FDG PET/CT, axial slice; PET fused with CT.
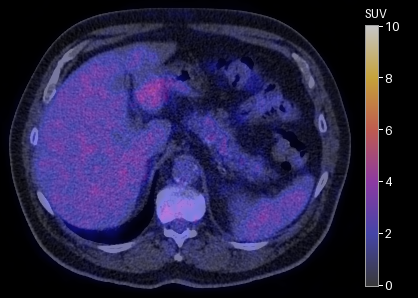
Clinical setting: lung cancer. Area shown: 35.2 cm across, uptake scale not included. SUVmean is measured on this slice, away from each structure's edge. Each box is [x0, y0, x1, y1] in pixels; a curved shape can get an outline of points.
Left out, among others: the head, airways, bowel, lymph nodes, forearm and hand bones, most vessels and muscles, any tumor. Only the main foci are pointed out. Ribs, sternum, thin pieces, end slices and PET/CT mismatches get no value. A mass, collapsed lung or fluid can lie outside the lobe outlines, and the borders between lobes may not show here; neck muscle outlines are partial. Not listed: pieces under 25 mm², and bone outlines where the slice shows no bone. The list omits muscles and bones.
Level of the lung bases and upper abdomen.
The liver is at [35, 41, 176, 229], SUVmean 2.5. Right lower lobe at outline 151,196 151,217 134,237 109,243 83,237 75,231 106,235 125,229 144,211. The pancreas is at outline 217,108 226,113 236,143 243,151 262,158 270,170 267,180 251,180 240,171 233,158 226,158 212,149 210,140 187,127 184,119 195,110 206,113, SUVmean 2.0, below the liver. The spleen is at [231, 175, 314, 240], SUVmean 2.5, similar to the liver. Stomach, [160, 62, 206, 97], SUVmean 1.4; in or next to it: peak SUV 4.4 in this picture. Aorta [172, 155, 197, 181]: SUVmean 1.8, below the liver. Inferior vena cava at [143, 145, 157, 157]. Portal and splenic vein: [220, 159, 239, 169] and [134, 118, 140, 126].